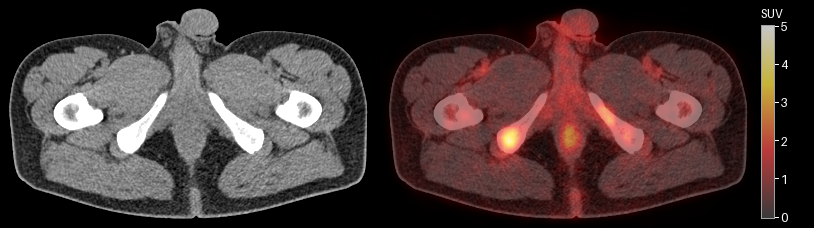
FDG PET/CT, axial view; CT on the left, PET fused with CT on the right.
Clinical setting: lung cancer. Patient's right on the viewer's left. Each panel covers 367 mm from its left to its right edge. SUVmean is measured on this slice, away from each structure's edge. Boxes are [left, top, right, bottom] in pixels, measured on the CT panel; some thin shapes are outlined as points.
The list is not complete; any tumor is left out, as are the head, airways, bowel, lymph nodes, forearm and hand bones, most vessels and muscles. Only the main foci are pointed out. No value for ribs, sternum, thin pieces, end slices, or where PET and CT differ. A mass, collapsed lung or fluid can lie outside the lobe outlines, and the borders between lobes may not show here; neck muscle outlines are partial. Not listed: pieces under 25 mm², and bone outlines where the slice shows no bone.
The slice passes through the pelvis.
Anatomy and uptake:
- Left gluteus maximus: [222, 142, 336, 196]; SUVmean 0.5
- Right gluteus maximus: [45, 145, 170, 198]; SUVmean 0.6
- Left inferior pubic (ischiopubic) ramus and ischium: outline 209,93 214,93 238,119 262,130 260,149 250,153 239,146 232,130 213,107; SUVmean 1.6
- Right inferior pubic (ischiopubic) ramus and ischium: outline 161,94 166,94 165,101 146,128 142,143 131,153 124,152 118,146 118,131 142,119; SUVmean 2.7
- Left femur: [277, 90, 321, 126]; SUVmean 1.0
- Right femur: [54, 93, 101, 129]; SUVmean 1.1